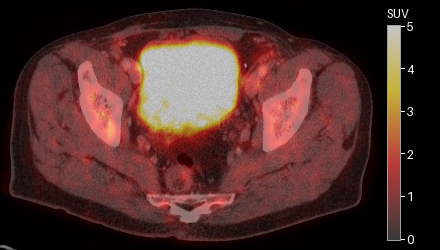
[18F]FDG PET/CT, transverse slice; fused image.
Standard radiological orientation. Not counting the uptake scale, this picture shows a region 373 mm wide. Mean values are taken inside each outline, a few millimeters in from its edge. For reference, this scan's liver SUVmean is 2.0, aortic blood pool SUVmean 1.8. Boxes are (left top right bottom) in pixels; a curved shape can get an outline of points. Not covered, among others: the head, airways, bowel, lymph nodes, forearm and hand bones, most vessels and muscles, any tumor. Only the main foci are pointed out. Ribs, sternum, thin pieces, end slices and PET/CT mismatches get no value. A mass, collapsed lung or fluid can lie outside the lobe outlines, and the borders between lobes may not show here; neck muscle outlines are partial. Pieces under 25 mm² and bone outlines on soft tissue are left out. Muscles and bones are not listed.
Pelvis.
Urinary bladder, (138 37 238 122), peak above SUV 5, the top of the scale. Left external iliac artery: (259 64 267 75). Right external iliac artery: (122 58 130 69). The left external iliac vein is at (245 71 259 95), SUVmean 1.6, below the liver. The right external iliac vein is at (128 62 141 83).